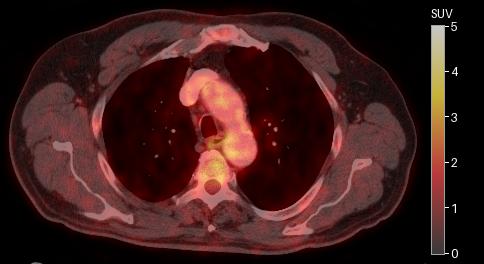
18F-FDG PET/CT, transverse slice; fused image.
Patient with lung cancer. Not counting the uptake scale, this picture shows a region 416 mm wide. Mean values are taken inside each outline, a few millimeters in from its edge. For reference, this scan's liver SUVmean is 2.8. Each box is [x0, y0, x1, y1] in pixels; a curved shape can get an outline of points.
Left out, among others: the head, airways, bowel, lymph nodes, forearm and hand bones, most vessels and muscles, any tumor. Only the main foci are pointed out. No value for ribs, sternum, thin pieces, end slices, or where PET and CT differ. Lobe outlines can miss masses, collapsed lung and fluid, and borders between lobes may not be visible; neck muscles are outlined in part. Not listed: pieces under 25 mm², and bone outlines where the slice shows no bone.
Thoracic level.
| Structure | Location | Uptake |
|---|---|---|
| lower lobe of the left lung | [238, 168, 305, 209] | mean SUV 0.5, well below the liver |
| upper lobe of the left lung | [227, 47, 332, 190] | mean SUV 0.5, well below the liver |
| upper lobe of the right lung | [102, 59, 198, 201] | mean SUV 0.5, well below the liver |
| aorta | [206, 82, 257, 166] | mean SUV 2.1, below the liver |
| left paraspinal muscles | [216, 204, 246, 227] | mean SUV 0.7 |
| right paraspinal muscles | [173, 202, 206, 226] | mean SUV 0.9 |
| left scapula | outline 356,159 369,159 370,163 353,172 347,192 336,203 322,207 309,219 307,225 311,231 285,234 283,230 286,227 305,221 320,206 333,202 345,191 | - |
| right scapula | outline 54,142 71,144 75,173 109,205 131,215 132,222 117,216 95,218 86,214 100,212 104,204 74,176 69,153 56,149 | - |
| sternum | [192, 25, 244, 51] | - |
| vertebra | [176, 150, 243, 207] | mean SUV 2.4 |
| right ribs | [142, 52, 162, 66] and [92, 99, 104, 136] and [99, 154, 120, 192] | - |
| left ribs | [315, 74, 335, 107] and [332, 127, 340, 156] and [230, 175, 235, 186] and outline 319,179 322,179 320,186 309,203 289,217 273,220 262,217 247,206 262,211 291,207 | - |